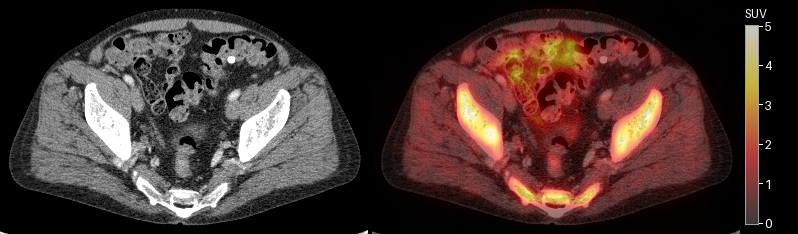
PET/CT with FDG, transverse slice; CT on the left, PET fused with CT on the right.
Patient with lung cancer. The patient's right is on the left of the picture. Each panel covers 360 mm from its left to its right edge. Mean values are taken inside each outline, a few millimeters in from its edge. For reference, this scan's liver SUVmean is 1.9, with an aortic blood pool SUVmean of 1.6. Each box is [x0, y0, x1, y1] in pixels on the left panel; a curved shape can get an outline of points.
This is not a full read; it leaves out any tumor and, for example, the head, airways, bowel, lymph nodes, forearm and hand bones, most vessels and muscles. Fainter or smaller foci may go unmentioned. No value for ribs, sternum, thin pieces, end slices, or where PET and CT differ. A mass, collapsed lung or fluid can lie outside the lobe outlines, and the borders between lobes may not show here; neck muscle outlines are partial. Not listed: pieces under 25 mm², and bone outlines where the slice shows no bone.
Pelvic level.
Anatomy and uptake:
- Left external iliac artery: [227, 90, 240, 100]
- Right external iliac artery: [124, 75, 132, 84]
- Left external iliac vein: [226, 101, 237, 118]
- Right iliac vein: [130, 87, 143, 111]
- Left gluteus maximus: outline 323,153 334,156 334,168 328,174 269,189 231,211 221,208 224,199 258,173; SUVmean 0.8
- Right gluteus maximus: outline 35,147 56,155 72,156 102,169 137,193 145,201 145,208 130,208 103,192 43,177 33,166; SUVmean 0.8
- Left gluteus medius: [260, 93, 329, 166]; SUVmean 0.9
- Right gluteus medius: [38, 93, 103, 160]; SUVmean 1.0
- Left gluteus minimus: outline 306,90 313,93 313,98 302,123 276,145 269,146 270,139 292,115 295,99; SUVmean 0.8
- Right gluteus minimus: outline 61,87 74,93 80,114 99,136 103,146 96,145 67,120 61,108; SUVmean 1.0
- Left iliopsoas: [238, 69, 297, 117]; SUVmean 0.8
- Right iliopsoas: [72, 67, 129, 114]; SUVmean 0.9
- Left ilium: [238, 90, 289, 161]; SUVmean 3.4
- Right ilium: [84, 84, 131, 163]; SUVmean 3.5
- Sacrum: outline 140,176 163,196 168,195 169,190 180,189 197,192 202,199 223,182 226,182 226,191 217,199 216,205 203,206 181,217 162,203 150,203 150,199 138,189; SUVmean 2.8